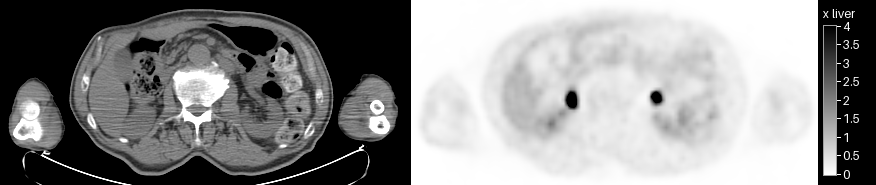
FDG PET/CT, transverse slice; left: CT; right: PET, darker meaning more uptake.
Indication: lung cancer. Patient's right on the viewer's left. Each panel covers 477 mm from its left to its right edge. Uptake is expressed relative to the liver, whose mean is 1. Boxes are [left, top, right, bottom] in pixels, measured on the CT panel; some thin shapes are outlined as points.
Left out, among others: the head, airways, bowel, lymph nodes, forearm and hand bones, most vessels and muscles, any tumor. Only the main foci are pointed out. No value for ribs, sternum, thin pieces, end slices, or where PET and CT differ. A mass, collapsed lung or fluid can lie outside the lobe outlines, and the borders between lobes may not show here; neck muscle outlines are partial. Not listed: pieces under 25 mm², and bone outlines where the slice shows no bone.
Abdomen.
Gallbladder [113, 49, 131, 80]: mean uptake 0.4 times the liver's. Left kidney, [244, 98, 283, 137], mean uptake 1.3 times the liver's. Right kidney [125, 110, 154, 136]: mean uptake 1.5 times the liver's. Liver, [89, 33, 134, 135] and [149, 22, 201, 37], here 1.0 times the whole liver's mean. Stomach [227, 27, 275, 53]: mean uptake 0.3 times the liver's. The aorta is at [187, 43, 210, 64], mean uptake 0.9 times the liver's. The left deep back muscles are at [203, 125, 263, 164], mean uptake 0.3 times the liver's. The right deep back muscles are at [134, 125, 193, 161], mean uptake 0.4 times the liver's. The left psoas is at [221, 86, 237, 114], mean uptake 0.2 times the liver's. Right psoas: [163, 88, 175, 113]. Vertebra, [169, 72, 218, 133], mean uptake 0.5 times the liver's. Right ribs: [81, 79, 87, 90] and [88, 114, 95, 128] and [120, 138, 126, 142]. Left ribs at [316, 92, 322, 102] and [305, 125, 313, 137].
Further areas of uptake in the abdomen or pelvis: [154, 90, 166, 109] and [239, 91, 251, 104]; brightest of these: peak above 4 times the liver's mean, the top of the scale.